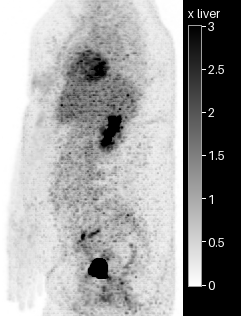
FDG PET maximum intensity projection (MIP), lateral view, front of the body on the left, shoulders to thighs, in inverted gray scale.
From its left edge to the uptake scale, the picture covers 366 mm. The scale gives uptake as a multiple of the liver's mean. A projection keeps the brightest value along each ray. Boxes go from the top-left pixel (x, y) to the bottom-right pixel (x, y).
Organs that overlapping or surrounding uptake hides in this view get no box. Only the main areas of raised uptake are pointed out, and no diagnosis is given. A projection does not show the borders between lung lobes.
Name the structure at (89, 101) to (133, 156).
Kidney region, peak above the display maximum of 3 x liver.
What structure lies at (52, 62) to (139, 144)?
Liver, around 1.5 on the scale as projected.
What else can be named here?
Heart: (59, 42) to (117, 88); peak above the display maximum of 3 x liver
Bladder: (80, 253) to (111, 280); peak above the display maximum of 3 x liver
Further areas of uptake project over the abdomen or pelvis at (87, 229) to (100, 238) and (80, 233) to (86, 241); brightest of these: peak above the display maximum of 3 x liver.